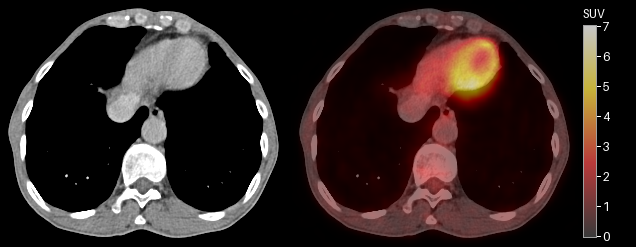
FDG PET/CT, transverse slice; CT on the left, PET fused with CT on the right.
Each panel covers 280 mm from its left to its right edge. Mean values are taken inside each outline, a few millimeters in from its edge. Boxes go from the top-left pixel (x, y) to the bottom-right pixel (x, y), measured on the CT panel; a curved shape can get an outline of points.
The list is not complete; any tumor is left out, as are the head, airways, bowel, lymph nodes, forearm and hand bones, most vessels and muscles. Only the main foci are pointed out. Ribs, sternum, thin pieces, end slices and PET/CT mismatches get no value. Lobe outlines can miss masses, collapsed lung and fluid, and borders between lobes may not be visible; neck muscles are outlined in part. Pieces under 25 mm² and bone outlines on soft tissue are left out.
Thoracic level.
[{"structure": "liver", "location": "(122, 71) to (139, 91)"}, {"structure": "lower lobe of the left lung", "location": "(157, 63) to (261, 210)", "uptake": "mean SUV 0.4"}, {"structure": "lower lobe of the right lung", "location": "(27, 41) to (147, 210)", "uptake": "mean SUV 0.4"}, {"structure": "middle lobe of the right lung", "location": "(76, 26) to (144, 60)", "uptake": "mean SUV 0.2"}, {"structure": "upper lobe of the left lung", "location": "(208, 43) to (230, 65)"}, {"structure": "heart muscle", "location": "(164, 38) to (209, 91)", "uptake": "SUV up to 6.2 here"}, {"structure": "left ventricle", "location": "(176, 45) to (203, 77)", "uptake": "mean SUV 3.0"}, {"structure": "right ventricle", "location": "(136, 38) to (183, 76)", "uptake": "mean SUV 2.5"}, {"structure": "aorta", "location": "(140, 117) to (166, 142)", "uptake": "mean SUV 1.3"}, {"structure": "IVC", "location": "(107, 92) to (138, 122)", "uptake": "mean SUV 1.4"}, {"structure": "left paraspinal muscles", "location": "(147, 202) to (198, 230)", "uptake": "mean SUV 0.8"}, {"structure": "right paraspinal muscles", "location": "(91, 202) to (136, 228)", "uptake": "mean SUV 0.7"}, {"structure": "vertebrae (parts of two levels)", "location": "(122, 145) to (166, 184) and (113, 189) to (159, 211) and (136, 215) to (144, 222)", "uptake": "mean SUV 1.8"}, {"structure": "right ribs", "location": "(36, 61) to (53, 81) and (22, 100) to (32, 119) and (20, 135) to (26, 157) and (27, 180) to (47, 208) and (71, 211) to (93, 217)"}, {"structure": "left ribs", "location": "(237, 65) to (252, 82) and (256, 100) to (266, 116) and (261, 132) to (267, 154) and (245, 172) to (260, 201) and (200, 212) to (224, 219)"}]